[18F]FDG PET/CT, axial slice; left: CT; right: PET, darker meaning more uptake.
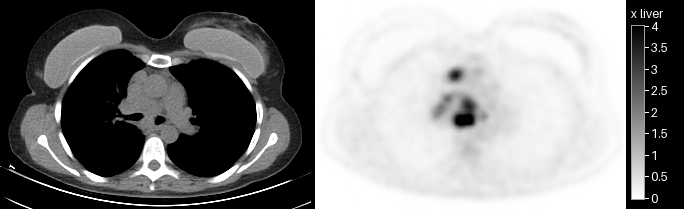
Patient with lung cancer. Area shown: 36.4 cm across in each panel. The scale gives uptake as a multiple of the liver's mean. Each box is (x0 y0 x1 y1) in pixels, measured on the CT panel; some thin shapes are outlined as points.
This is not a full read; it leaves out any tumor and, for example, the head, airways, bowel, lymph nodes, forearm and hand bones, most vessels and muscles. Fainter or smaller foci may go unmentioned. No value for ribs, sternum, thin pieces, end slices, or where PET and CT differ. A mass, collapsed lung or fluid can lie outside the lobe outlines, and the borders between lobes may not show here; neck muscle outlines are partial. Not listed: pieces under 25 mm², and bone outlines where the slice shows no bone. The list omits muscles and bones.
The slice passes through the chest.
Left lower lobe, (167 135 242 176), mean uptake 0.3 times the liver's. Right lower lobe (71 126 143 176): mean uptake 0.2 times the liver's. Left upper lobe, (170 60 256 151), mean uptake 0.2 times the liver's. Right upper lobe (61 50 144 146): mean uptake 0.2 times the liver's. Aorta, (144 74 166 96) and (161 124 178 142), mean uptake 0.8 times the liver's. Pulmonary artery, (164 84 192 132), mean uptake 0.8 times the liver's.
Increased uptake in the chest, near the midline, next to the right upper lobe and the aorta covers (118 93 168 129) (peak above 4 times the liver's mean, the top of the scale). There is a focus of increased uptake in the chest, right of the midline, next to the right upper lobe and the aorta (peak uptake 3.8 times the liver's mean), at (132 67 149 82).